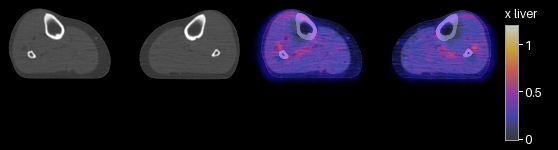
[18F]FDG PET/CT, transverse slice (bone window); left: CT; right: fused PET/CT.
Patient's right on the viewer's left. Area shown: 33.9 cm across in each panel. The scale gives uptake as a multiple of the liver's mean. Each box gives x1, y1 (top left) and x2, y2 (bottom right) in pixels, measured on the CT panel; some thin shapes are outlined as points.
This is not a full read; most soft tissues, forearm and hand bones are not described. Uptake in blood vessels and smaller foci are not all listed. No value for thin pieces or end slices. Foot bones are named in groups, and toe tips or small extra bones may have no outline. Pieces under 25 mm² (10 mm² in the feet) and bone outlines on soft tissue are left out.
The slice passes through the lower legs.
Left fibula at x1=211 y1=48 x2=220 y2=57. Right fibula: x1=27 y1=50 x2=35 y2=58. Left tibia, x1=184 y1=14 x2=205 y2=41, mean uptake 0.2 times the liver's. Right tibia x1=43 y1=13 x2=64 y2=40: mean uptake 0.2 times the liver's.